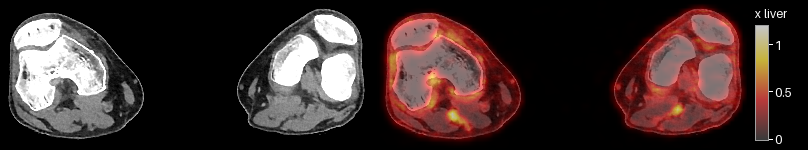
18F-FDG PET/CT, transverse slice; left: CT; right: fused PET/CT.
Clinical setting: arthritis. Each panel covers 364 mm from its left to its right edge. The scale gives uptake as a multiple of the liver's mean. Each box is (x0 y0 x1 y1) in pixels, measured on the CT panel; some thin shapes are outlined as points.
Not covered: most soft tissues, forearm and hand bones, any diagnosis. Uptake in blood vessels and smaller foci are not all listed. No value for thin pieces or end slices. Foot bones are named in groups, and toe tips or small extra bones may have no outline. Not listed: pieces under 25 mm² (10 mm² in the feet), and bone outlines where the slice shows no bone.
At or near the knees.
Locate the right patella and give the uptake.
At (14 18 59 48); mean uptake 0.2 times the liver's.
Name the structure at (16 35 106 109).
Right femur, mean uptake 0.1 times the liver's.
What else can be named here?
Left patella: (315 15 356 43); mean uptake 0.1 times the liver's
Left femur: (272 33 319 86) and (322 52 356 100); mean uptake 0.1 times the liver's